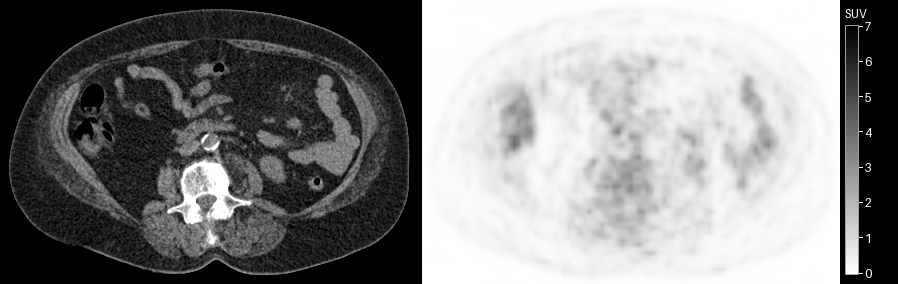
18F-FDG PET/CT, axial view; left: CT; right: PET, darker meaning more uptake.
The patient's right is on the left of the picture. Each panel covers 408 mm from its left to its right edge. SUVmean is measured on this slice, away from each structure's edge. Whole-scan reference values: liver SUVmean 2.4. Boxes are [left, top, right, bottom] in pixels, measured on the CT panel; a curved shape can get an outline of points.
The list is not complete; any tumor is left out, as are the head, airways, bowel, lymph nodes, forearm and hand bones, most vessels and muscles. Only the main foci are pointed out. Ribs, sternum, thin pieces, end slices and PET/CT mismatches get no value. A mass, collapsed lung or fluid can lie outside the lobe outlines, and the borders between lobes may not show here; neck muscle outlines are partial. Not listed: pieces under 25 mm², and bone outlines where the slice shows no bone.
The slice passes through the abdomen.
Left kidney, [260, 155, 284, 182], SUVmean about 1.9, below the liver. Aorta, [201, 132, 219, 150], SUVmean about 1.8, below the liver. The inferior vena cava is at [178, 140, 199, 154]. Left deep back muscles [218, 208, 279, 253]: SUVmean about 0.7. The right deep back muscles are at [146, 215, 205, 254], SUVmean about 1.1. Left psoas [234, 158, 260, 196]: SUVmean about 1.0. Right psoas, [157, 168, 179, 202], SUVmean about 1.0. The vertebrae (parts of two levels) are at [167, 162, 249, 222] and [212, 210, 226, 218] and [190, 213, 201, 222], SUVmean about 2.3.